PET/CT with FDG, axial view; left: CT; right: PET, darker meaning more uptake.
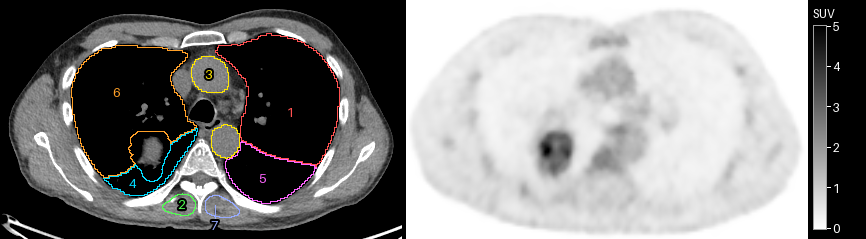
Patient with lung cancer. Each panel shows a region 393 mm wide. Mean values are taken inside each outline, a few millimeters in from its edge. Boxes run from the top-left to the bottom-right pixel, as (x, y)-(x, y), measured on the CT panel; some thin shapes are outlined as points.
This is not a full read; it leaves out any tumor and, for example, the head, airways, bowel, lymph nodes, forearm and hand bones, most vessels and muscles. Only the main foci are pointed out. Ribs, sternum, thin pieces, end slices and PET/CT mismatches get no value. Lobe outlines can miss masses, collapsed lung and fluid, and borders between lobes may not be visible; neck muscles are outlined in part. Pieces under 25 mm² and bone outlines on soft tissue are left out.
Chest.
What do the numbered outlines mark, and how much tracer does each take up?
1: left upper lobe, SUVmean 0.3
2: right deep back muscles, SUVmean 0.9
3: aorta, SUVmean 1.5
4: right lower lobe, SUVmean 0.6
5: left lower lobe, SUVmean 0.4
6: right upper lobe, SUVmean 0.4
7: left deep back muscles, SUVmean 0.9
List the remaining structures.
Left scapula: outline (371, 143) (374, 144) (371, 153) (360, 161) (346, 178) (332, 189) (315, 195) (319, 190) (335, 184) (346, 175) (353, 168) (361, 150)
Right scapula: outline (41, 132) (47, 136) (52, 157) (65, 177) (73, 185) (89, 193) (91, 200) (65, 179) (54, 165) (48, 150) (36, 142) (34, 137)
Sternum: (181, 31)-(225, 46)
Vertebrae (parts of two levels): (181, 142)-(218, 176) and (183, 182)-(193, 186) and (205, 182)-(214, 186) and (181, 184)-(216, 208); SUVmean 2.1
Right ribs: (93, 41)-(115, 52) and (63, 67)-(74, 88) and (63, 104)-(71, 125) and (76, 149)-(96, 182) and outline (177, 171) (181, 174) (179, 180) (160, 201) (127, 204) (160, 189) (173, 179)
Left ribs: (278, 30)-(304, 41) and (328, 58)-(342, 78) and (339, 100)-(347, 124) and (311, 151)-(332, 184) and outline (221, 172) (225, 181) (240, 195) (275, 210) (265, 212) (239, 204) (218, 179)
A focus of increased uptake lies in the right lung field, in or next to the right upper lobe, at (133, 132)-(165, 173); peak above SUV 5, the top of the scale.